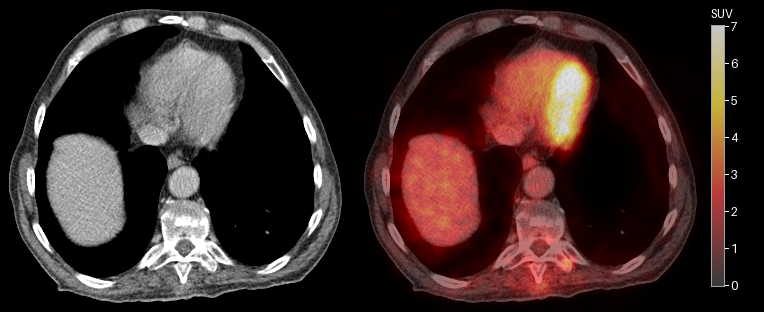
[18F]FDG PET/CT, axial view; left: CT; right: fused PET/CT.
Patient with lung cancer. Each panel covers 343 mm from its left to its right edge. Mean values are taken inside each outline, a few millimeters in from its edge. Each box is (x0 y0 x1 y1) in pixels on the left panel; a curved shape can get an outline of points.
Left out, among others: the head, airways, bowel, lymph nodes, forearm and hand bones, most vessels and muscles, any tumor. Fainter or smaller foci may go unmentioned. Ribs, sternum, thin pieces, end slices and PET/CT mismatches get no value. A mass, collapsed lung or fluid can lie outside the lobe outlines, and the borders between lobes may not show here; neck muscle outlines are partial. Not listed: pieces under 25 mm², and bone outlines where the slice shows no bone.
Lower chest and upper abdomen.
Liver, (49 136 120 243), SUVmean about 2.7. Left lower lobe (193 130 312 264): SUVmean about 0.3, well below the liver. Right lower lobe, outline 118,117 122,117 128,127 126,150 132,153 141,147 154,147 163,157 166,169 157,194 154,226 139,260 125,270 100,277 75,269 50,243 39,218 35,173 39,141 52,137 51,150 46,157 45,196 60,230 67,241 78,247 95,248 112,241 127,220 123,167 118,150 103,136 82,129 72,130, SUVmean about 0.7, well below the liver. Right middle lobe outline 164,25 177,32 166,36 159,46 128,69 135,80 131,95 123,102 122,116 95,121 39,140 50,105 78,64 116,40: SUVmean about 0.4, well below the liver. Left upper lobe (226 45 303 146): SUVmean about 0.5, well below the liver. Myocardium, (181 57 239 146), SUVmean about 4.3, above the liver. Right atrium: (155 114 165 124). The left ventricle is at (200 65 229 126), SUVmean about 6.9, well above the liver. The right ventricle is at (152 48 211 113), SUVmean about 3.2, above the liver. Aorta, (169 167 199 196), SUVmean about 1.6, below the liver. The inferior vena cava is at (138 125 166 146), SUVmean about 2.3, similar to the liver. Left deep back muscles (190 268 243 286): SUVmean about 1.7. Right deep back muscles (124 268 177 290): SUVmean about 1.6. Sternum: (161 16 181 23). The vertebrae (parts of two levels) are at (149 211 216 270) and (173 264 191 281), SUVmean about 1.8. Right ribs at (67 59 79 73) and (35 105 43 136) and (27 168 34 193) and (33 224 51 252) and (139 245 160 266) and (78 274 114 287). Left ribs at (264 56 286 86) and (304 116 316 141) and (313 165 320 187) and (307 210 320 235) and (207 241 230 263) and (258 256 288 273).